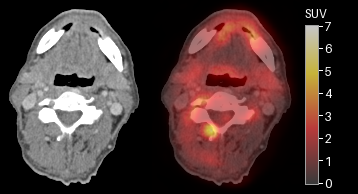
FDG PET/CT, axial slice; CT on the left, PET fused with CT on the right.
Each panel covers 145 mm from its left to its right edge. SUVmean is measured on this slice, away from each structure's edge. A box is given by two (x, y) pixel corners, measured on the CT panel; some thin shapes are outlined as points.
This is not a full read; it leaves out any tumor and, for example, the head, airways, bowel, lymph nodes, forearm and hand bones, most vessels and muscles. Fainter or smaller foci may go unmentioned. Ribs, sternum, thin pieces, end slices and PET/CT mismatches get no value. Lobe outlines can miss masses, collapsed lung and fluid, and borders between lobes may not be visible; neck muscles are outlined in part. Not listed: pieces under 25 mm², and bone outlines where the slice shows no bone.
Level of the middle cervical spine.
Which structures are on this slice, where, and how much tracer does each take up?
On this slice:
Cervical vertebrae (parts of two levels): (54, 93)-(100, 133) and (40, 99)-(50, 104) and (40, 108)-(50, 113) and (40, 110)-(60, 124); SUVmean about 1.8
There is a focus of increased uptake at the level of the middle of the neck, right of the midline, next to the spine (peak SUV 5.5 in this picture), at (51, 123)-(65, 137). There is a focus of increased uptake at the level of the middle of the neck, over 4 cm in front of the spine (peak SUV 3.7 in this picture), at (87, 22)-(107, 46). A focus of increased uptake lies at the level of the middle of the neck, right of the midline, next to the spine, at (36, 96)-(57, 119); peak SUV 3.5 in this picture. There is a focus of increased uptake at the level of the middle of the neck, over 4 cm in front of the spine, near the midline (peak SUV 3.4 in this picture), at (66, 23)-(83, 40). At the edge of a vertebra, degenerative change or muscle can take up FDG; infection, inflammation or a tumor can look the same.